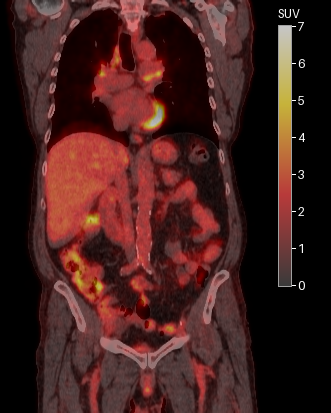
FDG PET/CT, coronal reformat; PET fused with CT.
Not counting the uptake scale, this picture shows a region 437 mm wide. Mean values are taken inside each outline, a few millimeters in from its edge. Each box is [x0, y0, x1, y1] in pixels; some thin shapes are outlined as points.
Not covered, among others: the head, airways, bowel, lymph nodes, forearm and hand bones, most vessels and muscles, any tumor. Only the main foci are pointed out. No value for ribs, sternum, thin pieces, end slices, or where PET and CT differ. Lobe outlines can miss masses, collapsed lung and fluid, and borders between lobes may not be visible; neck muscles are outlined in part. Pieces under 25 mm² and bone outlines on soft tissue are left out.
The plane lies in the middle of the trunk.
Anatomy and uptake:
- Urinary bladder: [137, 346, 149, 350]
- Liver: [46, 132, 113, 249] and [121, 149, 127, 169]; SUVmean 2.7
- Left lower lobe: [153, 88, 217, 145]; SUVmean 0.4, well below the liver
- Right lower lobe: [48, 109, 127, 150]; SUVmean 0.8, well below the liver
- Right middle lobe: [53, 84, 105, 119]; SUVmean 0.6, well below the liver
- Left upper lobe: [145, 12, 207, 108]; SUVmean 0.5, well below the liver
- Right upper lobe: [55, 11, 116, 89]; SUVmean 0.5, well below the liver
- Pancreas: [162, 170, 180, 187]; SUVmean 1.8, below the liver
- Stomach: [151, 141, 177, 164]; SUVmean 2.2, below the liver
- Myocardium: [146, 118, 158, 131]; peak above SUV 7, the top of the scale
- Left atrium: [112, 90, 151, 124]; SUVmean 1.8, below the liver
- Right atrium: [112, 116, 124, 126]
- Aorta: [135, 155, 153, 259] and [136, 42, 155, 59]; SUVmean 2.1, below the liver
- Left common iliac artery: [142, 258, 153, 273]; SUVmean 1.9, below the liver
- Left iliac or femoral artery: [180, 316, 184, 326]
- Right common iliac artery: [120, 260, 141, 275]; SUVmean 1.8, below the liver
- Right iliac artery: [101, 316, 104, 324]
- Left external iliac or femoral vein: [177, 325, 183, 335]
- Right external iliac or femoral vein: [106, 325, 108, 333]
- Inferior vena cava: [112, 142, 134, 261] and [112, 120, 127, 131]; SUVmean 2.0, below the liver
- Portal and splenic vein: [162, 170, 165, 173]
- Pulmonary artery: [100, 74, 131, 90] and [139, 63, 157, 78]; SUVmean 2.0, below the liver
- Left gluteus medius: [225, 302, 235, 321]
- Right gluteus medius: [49, 308, 57, 326]
- Left gluteus minimus: [216, 288, 228, 326]; SUVmean 0.6
- Right gluteus minimus: [57, 295, 69, 328]; SUVmean 0.5
- Left iliopsoas: [186, 281, 218, 365]; SUVmean 0.7
- Right iliopsoas: [76, 297, 100, 343] and [72, 351, 90, 372]; SUVmean 0.7
- Left pubic bone: outline 184,336 188,336 186,342 166,352 157,360 153,368 148,366 148,353 158,350 162,344 173,337; SUVmean 1.0
- Left ilium: outline 220,271 226,271 227,277 215,290 209,321 205,322 203,309 209,288 215,274; SUVmean 1.0
- Right pubic bone: outline 101,337 108,341 119,341 137,353 145,355 146,365 144,368 141,368 134,359 129,358 122,352 112,352 103,347 100,342; SUVmean 1.0
- Right ilium: outline 57,281 61,281 69,288 80,311 84,323 83,329 78,328 67,299 55,289 54,285; SUVmean 1.0
- Left clavicle: [190, 0, 196, 3]
- Left humerus: [219, 0, 233, 15]
- Right humerus: [32, 0, 63, 15]; SUVmean 0.2
- Left scapula: [194, 0, 226, 45]; SUVmean 0.7
- Right scapula: [49, 12, 59, 18]
- Vertebrae (parts of two levels): [120, 0, 144, 13] and [125, 14, 139, 29]; SUVmean 1.7
- Right ribs: [92, 0, 114, 10] and [70, 19, 78, 27] and [60, 35, 65, 43] and [54, 53, 59, 61] and [51, 69, 56, 76] and [49, 84, 54, 92] and [48, 105, 53, 119] and [44, 130, 50, 143] and [42, 162, 45, 175] and [40, 199, 44, 208]
- Left ribs: [152, 0, 166, 6] and [143, 12, 144, 17] and [183, 19, 191, 27] and [198, 33, 203, 41] and [204, 47, 209, 57] and [206, 63, 211, 71] and [207, 77, 213, 87] and [209, 97, 215, 108] and [213, 121, 219, 134] and [219, 149, 223, 162] and [225, 185, 229, 194]
There is a focus of increased uptake in the chest, right of the midline, next to the right upper lobe and the pulmonary artery (peak SUV 4.5 in this picture), at [99, 70, 102, 75]. There is a focus of increased uptake in the chest, right of the midline (peak SUV 4.1 in this picture), at [116, 56, 117, 61].
There is also increased uptake at [95, 283, 101, 289], [76, 278, 81, 285], [73, 255, 78, 261] and [76, 271, 79, 275] (highest among them: peak SUV 5.6 in this picture), outside the named organs. Uptake is also increased at [86, 216, 97, 222] (peak SUV 5.4 in this picture).